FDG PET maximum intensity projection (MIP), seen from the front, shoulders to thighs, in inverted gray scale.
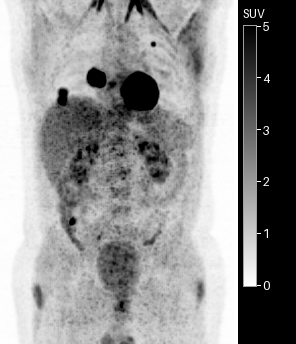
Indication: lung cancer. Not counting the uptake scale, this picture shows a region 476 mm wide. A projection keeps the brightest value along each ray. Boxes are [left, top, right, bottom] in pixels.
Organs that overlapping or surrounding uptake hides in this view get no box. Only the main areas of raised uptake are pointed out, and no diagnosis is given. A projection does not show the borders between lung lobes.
The heart is at [92, 64, 161, 114], peak above the display maximum of SUV 5. The liver is at [38, 95, 142, 189], around SUV 3.1 as projected. The spleen is at [137, 106, 194, 158], around SUV 2.4 as projected. The left kidney is at [133, 131, 176, 189], peak above the display maximum of SUV 5. The right kidney is at [63, 131, 108, 194], peak above the display maximum of SUV 5. The bladder is at [99, 251, 138, 294], SUV up to 4.9 here.
There is a focus of increased uptake in the right lung field, in or next to the middle lobe of the right lung (peak above the display maximum of SUV 5), at [85, 67, 106, 88]. Focal uptake over the liver, at [57, 88, 68, 106]: peak above the display maximum of SUV 5. There is a focus of increased uptake in the lower neck, left of the midline (peak above the display maximum of SUV 5), at [134, 0, 157, 20]. Focal uptake over the right gluteus medius, at [69, 217, 76, 225]: peak above the display maximum of SUV 5. There is a focus of increased uptake in the lower neck, left of the midline (peak above the display maximum of SUV 5), at [124, 0, 135, 23]. Focal uptake in the left lung field, in or next to the upper lobe of the left lung, at [150, 41, 156, 47]: peak above the display maximum of SUV 5.
Further areas of uptake project over the abdomen or pelvis at [117, 299, 126, 312]; peak above the display maximum of SUV 5.